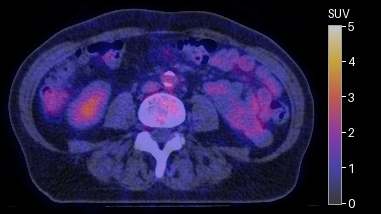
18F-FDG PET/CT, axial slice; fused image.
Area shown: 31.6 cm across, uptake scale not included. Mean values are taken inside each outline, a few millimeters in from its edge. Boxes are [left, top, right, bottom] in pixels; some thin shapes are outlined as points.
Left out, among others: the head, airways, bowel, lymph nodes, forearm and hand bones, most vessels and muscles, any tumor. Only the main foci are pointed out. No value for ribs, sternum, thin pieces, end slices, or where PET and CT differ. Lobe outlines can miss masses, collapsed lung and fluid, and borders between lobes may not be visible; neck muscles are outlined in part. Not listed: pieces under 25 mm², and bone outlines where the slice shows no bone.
Abdominal level.
Anatomy and uptake:
Right kidney: [66, 79, 110, 128]; mean SUV 2.1
Aorta: [163, 72, 176, 85]
IVC: [142, 81, 158, 91]
Left paraspinal muscles: [169, 147, 227, 188]; mean SUV 0.6
Right paraspinal muscles: [89, 146, 153, 188]; mean SUV 0.6
Left psoas muscle: [192, 95, 216, 129]; mean SUV 0.7
Right psoas muscle: [105, 93, 134, 128]; mean SUV 0.9
Vertebrae (parts of two levels): [139, 93, 185, 126] and [134, 132, 148, 148] and outline 145,138 150,138 159,150 164,150 166,144 174,138 181,142 178,149 172,149 168,153 161,175 155,174 155,156 140,149; mean SUV 1.6